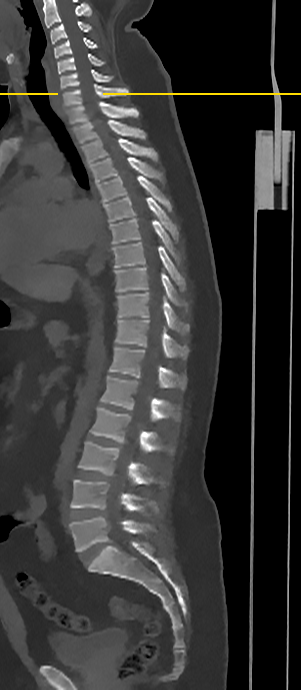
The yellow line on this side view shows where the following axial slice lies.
The line runs through the body of C7.
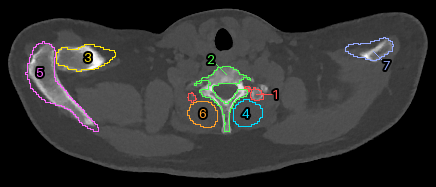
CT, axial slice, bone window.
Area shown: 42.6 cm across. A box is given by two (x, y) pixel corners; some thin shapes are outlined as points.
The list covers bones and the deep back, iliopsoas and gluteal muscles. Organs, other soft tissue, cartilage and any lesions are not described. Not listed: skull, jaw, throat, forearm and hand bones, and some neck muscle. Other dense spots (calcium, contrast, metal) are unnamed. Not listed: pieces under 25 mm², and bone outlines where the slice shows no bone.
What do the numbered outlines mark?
1: T1
2: C7
3: right clavicle
4: left paraspinal muscles (part)
5: right scapula
6: right paraspinal muscles (part)
7: left clavicle
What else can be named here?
Left rib 1: (260, 84)-(269, 91)